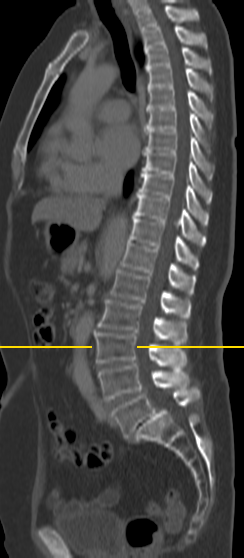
Sagittal CT along the spine; the yellow line, broken over the vertebra, marks the level of the next picture.
Level: L3.
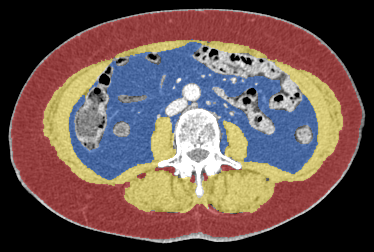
CT, axial slice, soft-tissue window, with three tissues tinted.
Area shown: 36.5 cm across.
Tissue areas on this L3 slice:
Blue: visceral fat, 132 cm²
Yellow: skeletal muscle, 136 cm²
Red: subcutaneous fat, 245 cm²